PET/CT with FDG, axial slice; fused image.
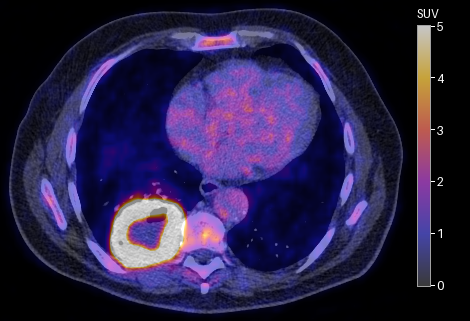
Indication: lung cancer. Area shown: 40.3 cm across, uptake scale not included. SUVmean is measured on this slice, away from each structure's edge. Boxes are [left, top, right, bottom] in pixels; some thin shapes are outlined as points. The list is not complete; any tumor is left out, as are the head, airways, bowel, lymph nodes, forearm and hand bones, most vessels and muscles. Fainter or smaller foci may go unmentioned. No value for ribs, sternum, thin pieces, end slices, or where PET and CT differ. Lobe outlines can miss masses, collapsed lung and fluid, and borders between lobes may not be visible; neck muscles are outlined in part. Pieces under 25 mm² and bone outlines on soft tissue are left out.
Chest.
The lower lobe of the left lung is at [229, 170, 341, 270], mean SUV 0.6. Lower lobe of the right lung [76, 114, 201, 233]: mean SUV 0.7. Middle lobe of the right lung [82, 50, 200, 124]: mean SUV 0.4. The upper lobe of the left lung is at outline 275,45 294,48 317,73 331,100 341,127 341,181 323,173 290,169 318,135 322,123 322,94 283,53 267,50, mean SUV 0.5. The heart muscle is at outline 282,76 300,77 314,88 318,97 317,127 308,147 288,166 258,175 256,165 277,159 301,138 309,121 309,97 300,87 284,84 273,90 249,118 227,121 227,117 265,82, mean SUV 1.4. Left atrium, [207, 137, 252, 175], mean SUV 1.4. Right atrium, [165, 88, 220, 163], mean SUV 1.5. Left ventricle, [225, 85, 309, 166], mean SUV 1.6. The right ventricle is at [198, 59, 286, 118], mean SUV 1.4. Aorta [213, 188, 248, 221]: mean SUV 1.7. Left paraspinal muscles [210, 270, 254, 290]: mean SUV 0.8. The right paraspinal muscles are at [149, 270, 198, 289], mean SUV 1.1. Left scapula: [347, 201, 365, 225]. Right scapula, outline 44,179 51,185 65,220 65,228 59,226 42,192 41,183, mean SUV 1.8. Sternum at [193, 32, 236, 50]. Vertebrae (parts of two levels) [182, 215, 222, 252] and [183, 261, 224, 277] and [200, 284, 207, 292]: mean SUV 1.8. Right ribs: outline 118,56 120,58 101,74 86,104 81,109 82,97 96,71 107,60 and [67, 128, 75, 163] and [68, 182, 80, 220] and outline 87,239 94,242 109,257 109,260 114,262 123,272 105,267 88,246 and [175, 247, 183, 261]. Left ribs: [306, 57, 334, 99] and [344, 122, 352, 152] and [341, 173, 352, 203] and [298, 228, 334, 272].
Increased uptake in the chest, right of the midline, next to the lower lobe of the right lung and the spine covers [109, 196, 186, 268] (peak above the display maximum of SUV 5).